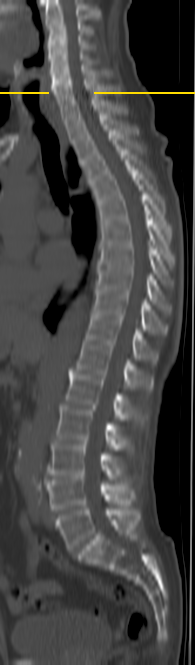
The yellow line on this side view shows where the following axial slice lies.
The slice is at C7.
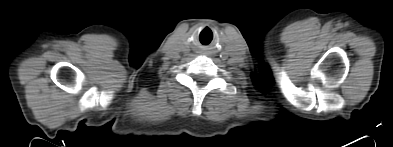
CT, axial slice, soft-tissue window.
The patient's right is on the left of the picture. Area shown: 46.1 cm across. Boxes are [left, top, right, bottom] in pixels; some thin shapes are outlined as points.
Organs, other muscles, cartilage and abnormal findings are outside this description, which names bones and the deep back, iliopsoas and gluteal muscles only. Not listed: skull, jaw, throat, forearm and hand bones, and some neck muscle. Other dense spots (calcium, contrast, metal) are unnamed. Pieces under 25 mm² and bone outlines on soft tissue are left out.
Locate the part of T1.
At [212, 79, 235, 93].
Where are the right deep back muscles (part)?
At [168, 86, 190, 109].
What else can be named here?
Right clavicle: [100, 93, 108, 104]
Left clavicle: [281, 73, 315, 109]
Right humerus: [51, 62, 83, 93]
C7 vertebra: outline 197,57 206,57 218,69 225,69 229,73 227,76 222,71 213,74 188,72 185,66 180,69 199,88 211,81 220,85 204,95 198,114 192,111 194,96 191,89 182,84 176,78 177,73 170,69
Right scapula: [80, 88, 98, 107]
Left deep back muscles (part): [204, 93, 229, 115]
Left scapula: [313, 84, 342, 110]
Left humerus: [312, 47, 348, 89]